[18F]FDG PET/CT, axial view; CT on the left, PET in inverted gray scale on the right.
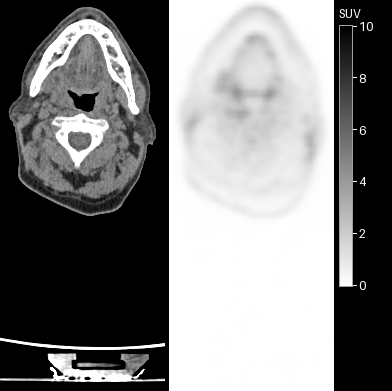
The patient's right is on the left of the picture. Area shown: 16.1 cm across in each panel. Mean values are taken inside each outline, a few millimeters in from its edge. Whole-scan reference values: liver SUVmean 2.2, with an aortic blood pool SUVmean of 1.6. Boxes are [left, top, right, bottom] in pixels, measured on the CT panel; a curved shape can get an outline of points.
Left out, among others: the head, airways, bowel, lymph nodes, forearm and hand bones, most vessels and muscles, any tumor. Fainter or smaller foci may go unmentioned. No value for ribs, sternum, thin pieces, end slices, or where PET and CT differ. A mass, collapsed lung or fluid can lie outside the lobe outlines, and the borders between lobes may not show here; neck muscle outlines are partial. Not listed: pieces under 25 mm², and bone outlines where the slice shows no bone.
Level of the upper cervical spine.
[{"structure": "cervical vertebra", "location": "[53, 115, 107, 165]", "uptake": "SUVmean 1.9"}]
Focal uptake at the level of the upper neck, right of the midline, in front of the spine, at [52, 84, 74, 100]: peak SUV 4.1 in this picture. A focus of increased uptake lies at the level of the upper neck, left of the midline, in front of the spine, at [93, 88, 106, 99]; peak SUV 4.0 in this picture.